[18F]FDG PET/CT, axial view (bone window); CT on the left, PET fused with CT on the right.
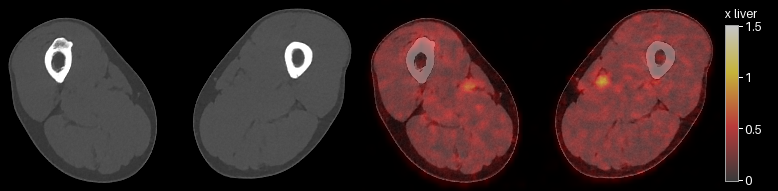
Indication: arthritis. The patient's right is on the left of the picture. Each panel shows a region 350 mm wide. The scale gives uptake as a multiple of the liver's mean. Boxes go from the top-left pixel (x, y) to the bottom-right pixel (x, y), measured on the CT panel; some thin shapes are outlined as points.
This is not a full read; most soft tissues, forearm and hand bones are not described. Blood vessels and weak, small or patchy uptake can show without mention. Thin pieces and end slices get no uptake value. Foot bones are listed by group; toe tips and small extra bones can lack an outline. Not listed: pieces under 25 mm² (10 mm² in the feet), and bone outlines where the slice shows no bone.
Thigh level.
The left femur is at (285, 39) to (313, 78), about 0.2 x liver. Right femur (44, 36) to (72, 81): about 0.2 x liver.